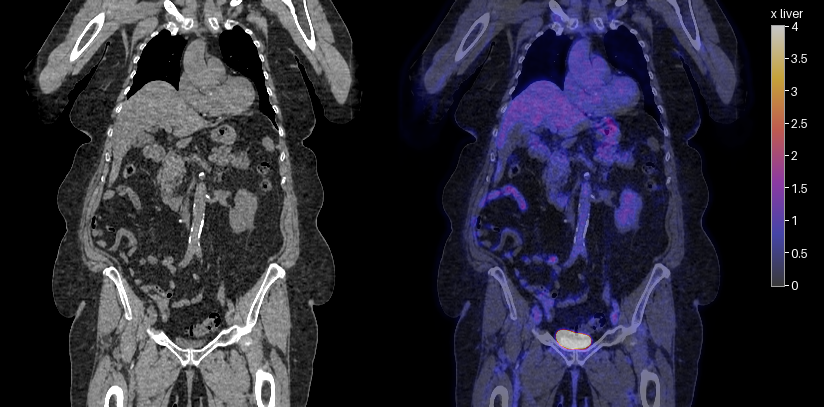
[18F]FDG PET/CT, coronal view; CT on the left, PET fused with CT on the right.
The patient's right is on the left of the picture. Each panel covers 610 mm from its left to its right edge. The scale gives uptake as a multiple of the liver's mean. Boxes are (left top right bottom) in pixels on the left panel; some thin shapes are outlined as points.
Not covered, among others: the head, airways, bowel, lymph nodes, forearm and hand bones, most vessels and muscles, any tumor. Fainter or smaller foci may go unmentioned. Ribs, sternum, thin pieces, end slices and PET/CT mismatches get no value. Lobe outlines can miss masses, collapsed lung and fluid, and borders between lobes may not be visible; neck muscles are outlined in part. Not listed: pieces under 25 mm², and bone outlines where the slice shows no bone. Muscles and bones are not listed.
The plane lies in the middle of the trunk.
Anatomy and uptake:
Left adrenal gland: (217 173 221 182)
Urinary bladder: (176 337 204 347); peak above 4 times the liver's mean, the top of the scale
Gallbladder: (130 132 151 148); mean uptake 0.5 times the liver's
Left kidney: (229 192 255 232)
Liver: outline 151,82 163,82 172,86 179,99 196,116 204,122 213,124 213,126 199,129 189,135 187,138 190,139 189,144 184,148 178,147 177,145 181,139 173,137 173,129 170,126 159,128 156,132 139,131 129,142 129,148 120,161 117,178 110,182 109,176 114,160 112,151 114,123 117,121 125,102 130,100 133,95 136,95 143,86; mean uptake on this slice 0.9 times the whole liver's mean
Left lower lobe: (267 116 275 126)
Right lower lobe: (127 89 137 99)
Right middle lobe: (132 66 178 88); mean uptake 0.3 times the liver's
Left upper lobe: outline 235,28 240,29 247,35 254,45 263,76 267,103 272,108 273,115 264,115 260,112 260,100 255,83 245,75 229,68 221,56 220,35 225,32 231,32; mean uptake 0.2 times the liver's
Right upper lobe: (138 32 185 71); mean uptake 0.2 times the liver's
Pancreas: (158 154 184 195) and (212 148 248 169); mean uptake 0.6 times the liver's
Spleen: (262 139 273 151)
Stomach: (210 126 235 145); mean uptake 1.0 times the liver's
Left thyroid lobe: (203 0 212 6)
Right thyroid lobe: (188 0 196 9)
Myocardium: (212 75 255 115); mean uptake 0.5 times the liver's
Right atrium: (178 73 201 110); mean uptake 0.9 times the liver's
Left ventricle: (222 81 249 107) and (214 88 218 93); mean uptake 0.8 times the liver's
Right ventricle: (202 94 217 113); mean uptake 0.9 times the liver's
Aorta: (183 41 213 91) and (189 183 206 249); mean uptake 0.9 times the liver's
Left iliac artery: (228 302 234 311)
Left common iliac artery: (196 249 201 257)
Right common iliac artery: (180 249 195 267)
Right external iliac artery: (148 306 153 314)
Left external iliac or femoral vein: (226 310 231 324)
Right external iliac or femoral vein: (149 312 156 324)
Inferior vena cava: (183 214 186 222)
Portal and splenic vein: (164 127 171 132) and (208 155 213 160) and (179 160 182 164)
Main pulmonary artery: (208 57 225 80); mean uptake 0.9 times the liver's
Increased uptake in or close to the urinary bladder lies at (171 329 206 349); peak above 4 times the liver's mean, the top of the scale. The bladder's area of uptake on PET is larger than its outline on the CT.